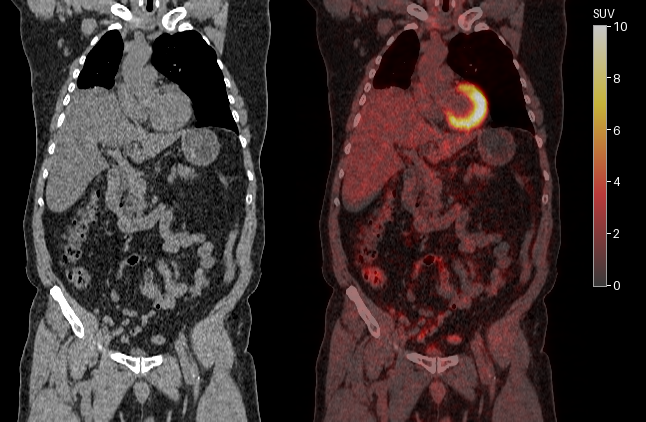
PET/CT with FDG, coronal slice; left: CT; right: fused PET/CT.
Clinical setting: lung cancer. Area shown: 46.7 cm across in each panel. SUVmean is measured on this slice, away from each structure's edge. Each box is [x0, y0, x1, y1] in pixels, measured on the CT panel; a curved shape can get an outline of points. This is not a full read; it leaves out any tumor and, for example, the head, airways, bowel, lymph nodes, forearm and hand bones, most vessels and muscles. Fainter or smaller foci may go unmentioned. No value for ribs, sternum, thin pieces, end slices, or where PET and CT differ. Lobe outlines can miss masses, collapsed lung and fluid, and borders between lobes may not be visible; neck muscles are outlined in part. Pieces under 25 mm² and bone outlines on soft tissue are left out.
The plane lies in the middle of the trunk.
The bladder is at [131, 347, 144, 355]. The liver is at [46, 88, 184, 211], mean SUV 1.9. Lower lobe of the left lung [197, 118, 237, 134]: mean SUV 0.1. Middle lobe of the right lung [77, 77, 113, 89]: mean SUV 0.6. Upper lobe of the left lung [152, 32, 231, 119]: mean SUV 0.4. Upper lobe of the right lung [79, 30, 122, 78]: mean SUV 0.4. Pancreas [122, 176, 144, 218] and [175, 165, 196, 179]: mean SUV 1.4. Stomach with its contents [181, 128, 219, 164]: mean SUV 0.7. Left lobe of the thyroid: [146, 13, 152, 20]. Right lobe of the thyroid at [144, 13, 145, 18]. Heart muscle, outline 166,84 174,84 180,88 191,101 191,117 186,125 177,130 157,130 150,125 150,113 154,121 160,126 179,124 185,115 183,99 179,95 176,93 164,93 162,95 160,93 160,88, mean SUV 6.4. Right atrium [117, 84, 146, 121]: mean SUV 1.5. The left ventricle is at [148, 94, 184, 125], mean SUV 4.3. The aorta is at [122, 43, 153, 100], mean SUV 1.4. The left femoral artery is at [189, 353, 198, 378]. The left external iliac or femoral artery is at [178, 332, 186, 346]. Right iliac artery: [103, 324, 107, 333]. Left external iliac or femoral vein [174, 339, 191, 374]: mean SUV 1.3. Right external iliac or femoral vein at [103, 332, 110, 346]. The IVC is at [136, 126, 140, 128]. Portal or splenic vein, outline 117,146 119,146 122,157 126,159 133,170 145,182 145,188 141,188 131,181 119,163 106,151 106,148 114,150 and [167, 171, 175, 183], mean SUV 1.7. Pulmonary artery, [142, 66, 156, 82], mean SUV 1.3. Right gluteus minimus, [53, 302, 65, 333], mean SUV 1.4. Left iliopsoas muscle [190, 309, 222, 365]: mean SUV 1.4. The right iliopsoas muscle is at outline 67,296 70,296 82,308 89,311 99,324 100,340 97,340 91,348 87,348 85,328 73,312 73,309 68,305 and [68, 360, 85, 378], mean SUV 1.1. The left pubis is at [141, 354, 161, 372], mean SUV 1.5. Right iliac bone, outline 54,285 58,287 67,305 72,309 81,324 83,328 81,337 75,335 58,302 50,293 50,289, mean SUV 1.2. Right pubis [111, 353, 138, 372]: mean SUV 1.3. Left clavicle, [162, 8, 185, 29], mean SUV 1.4. Right clavicle, [111, 4, 132, 20], mean SUV 1.0. The right ribs are at [108, 24, 121, 29] and [90, 38, 96, 44] and [80, 56, 85, 63] and [73, 69, 78, 78] and [68, 84, 74, 91] and [63, 96, 69, 104] and [57, 114, 63, 127] and [49, 143, 53, 153] and [43, 169, 46, 177] and [38, 197, 42, 203]. The left ribs are at [178, 24, 191, 29] and [203, 38, 209, 44] and [216, 60, 222, 68] and [224, 79, 229, 87] and [228, 96, 233, 102] and [232, 111, 237, 121] and [240, 137, 245, 145] and [247, 171, 251, 179] and [246, 195, 250, 203].